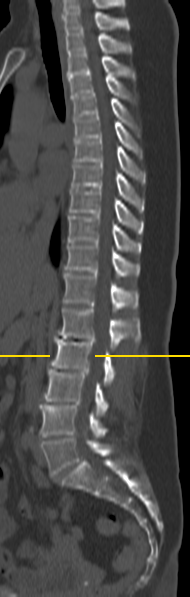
Sagittal CT along the spine; the yellow line, broken over the vertebra, marks the level of the next picture.
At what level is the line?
Level: L2.
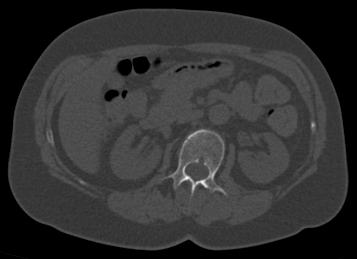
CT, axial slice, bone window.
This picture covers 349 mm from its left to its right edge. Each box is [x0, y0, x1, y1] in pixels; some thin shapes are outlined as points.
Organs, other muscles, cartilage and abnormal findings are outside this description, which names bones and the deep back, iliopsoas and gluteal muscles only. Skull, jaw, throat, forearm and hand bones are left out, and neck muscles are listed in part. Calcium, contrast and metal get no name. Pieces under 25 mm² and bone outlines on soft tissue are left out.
Structures:
- L2 vertebra: [163, 129, 225, 192]
- Right 11th rib: [47, 130, 52, 143]
- Left deep back muscles: [195, 192, 265, 223]
- Right deep back muscles: [113, 189, 186, 220]
- Left psoas: [221, 147, 232, 179]
- Right psoas: [163, 152, 169, 166]